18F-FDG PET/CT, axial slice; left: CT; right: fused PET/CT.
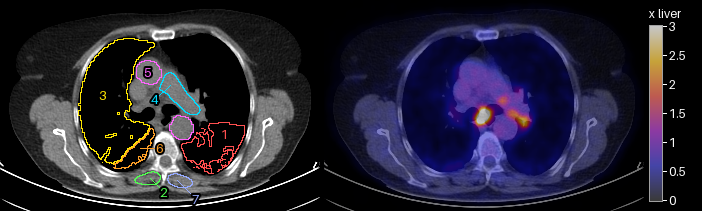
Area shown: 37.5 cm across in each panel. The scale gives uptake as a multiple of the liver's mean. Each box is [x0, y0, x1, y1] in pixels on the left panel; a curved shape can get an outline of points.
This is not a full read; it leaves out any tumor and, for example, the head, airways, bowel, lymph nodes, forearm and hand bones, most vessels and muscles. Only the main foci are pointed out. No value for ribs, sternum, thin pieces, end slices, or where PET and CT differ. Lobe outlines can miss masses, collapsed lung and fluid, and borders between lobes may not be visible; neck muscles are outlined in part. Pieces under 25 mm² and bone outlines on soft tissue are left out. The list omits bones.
Thoracic level.
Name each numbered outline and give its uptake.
1: left lower lobe, mean uptake 0.3 times the liver's
2: right deep back muscles, mean uptake 0.4 times the liver's
3: right upper lobe, mean uptake 0.3 times the liver's
4: pulmonary artery, mean uptake 1.0 times the liver's
5: aorta, mean uptake 0.8 times the liver's
6: right lower lobe
7: left deep back muscles, mean uptake 0.4 times the liver's
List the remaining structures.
Left upper lobe: [160, 34, 249, 125]; mean uptake 0.3 times the liver's
Focal uptake in the chest, near the midline, at [149, 105, 169, 126]: peak above 3 times the liver's mean, the top of the scale. A focus of increased uptake lies in the chest, left of the midline, next to the pulmonary artery and the aorta, at [190, 114, 205, 127]; peak uptake 2.7 times the liver's mean.